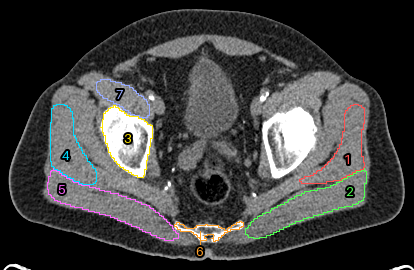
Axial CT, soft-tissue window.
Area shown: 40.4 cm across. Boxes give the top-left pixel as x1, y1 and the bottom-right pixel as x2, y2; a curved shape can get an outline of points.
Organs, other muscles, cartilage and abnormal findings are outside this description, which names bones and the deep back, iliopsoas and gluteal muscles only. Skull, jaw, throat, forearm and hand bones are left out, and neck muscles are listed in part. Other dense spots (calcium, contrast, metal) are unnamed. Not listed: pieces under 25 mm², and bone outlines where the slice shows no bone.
Pelvis.
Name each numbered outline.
1: left gluteus medius
2: left gluteus maximus
3: right iliac bone and acetabulum
4: right gluteus medius
5: right gluteus maximus
6: sacrum
7: right iliopsoas muscle
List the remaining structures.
Left iliac bone and acetabulum: x1=262 y1=107 x2=316 y2=177
Left gluteus minimus: outline 334,101 338,102 340,110 332,146 320,163 302,174 301,167 324,127 325,110
Right gluteus minimus: outline 83,107 89,110 96,137 116,169 97,163 80,140 77,121
Left iliopsoas muscle: x1=265 y1=75 x2=330 y2=112